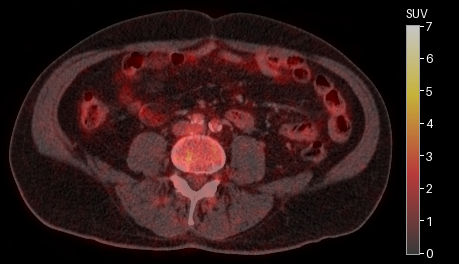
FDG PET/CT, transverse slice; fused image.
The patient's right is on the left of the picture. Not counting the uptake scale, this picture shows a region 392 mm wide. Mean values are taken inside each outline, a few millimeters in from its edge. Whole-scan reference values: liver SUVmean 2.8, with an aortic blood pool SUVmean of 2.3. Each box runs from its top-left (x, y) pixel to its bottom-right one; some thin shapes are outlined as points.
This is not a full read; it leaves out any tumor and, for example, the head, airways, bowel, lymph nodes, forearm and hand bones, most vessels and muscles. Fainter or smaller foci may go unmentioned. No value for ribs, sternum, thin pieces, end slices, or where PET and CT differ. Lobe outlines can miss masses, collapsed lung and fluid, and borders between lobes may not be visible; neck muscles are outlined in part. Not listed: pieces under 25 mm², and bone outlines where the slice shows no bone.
Abdomen.
[{"structure": "left common iliac artery", "location": "(208, 121) to (223, 132)"}, {"structure": "right common iliac artery", "location": "(191, 113) to (204, 124)"}, {"structure": "left common iliac vein", "location": "(194, 125) to (204, 132)"}, {"structure": "right common iliac vein", "location": "(177, 124) to (187, 132)"}, {"structure": "left deep back muscles", "location": "(199, 193) to (269, 237)", "uptake": "SUVmean 0.7"}, {"structure": "right deep back muscles", "location": "(122, 187) to (186, 234)", "uptake": "SUVmean 0.7"}, {"structure": "left psoas", "location": "(231, 136) to (263, 180)", "uptake": "SUVmean 0.6"}, {"structure": "right psoas", "location": "(130, 133) to (166, 172)", "uptake": "SUVmean 0.7"}, {"structure": "vertebra", "location": "(171, 134) to (224, 173) and outline (173, 176) (186, 182) (193, 191) (216, 181) (215, 190) (195, 202) (192, 224) (188, 223) (191, 199) (174, 186) (171, 178)", "uptake": "SUVmean 2.4"}]